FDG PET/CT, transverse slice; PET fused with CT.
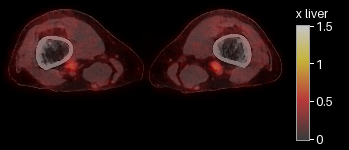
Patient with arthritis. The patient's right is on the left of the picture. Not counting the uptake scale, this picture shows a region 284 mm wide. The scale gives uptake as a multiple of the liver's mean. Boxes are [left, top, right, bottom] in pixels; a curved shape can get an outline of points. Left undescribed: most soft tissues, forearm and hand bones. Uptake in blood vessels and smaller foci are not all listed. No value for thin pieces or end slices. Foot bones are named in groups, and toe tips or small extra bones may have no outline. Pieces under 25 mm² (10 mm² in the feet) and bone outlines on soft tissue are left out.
Thigh level.
| Structure | Location | Uptake |
|---|---|---|
| left femur | [212, 34, 251, 66] | mean uptake 0.1 times the liver's |
| right femur | [36, 35, 73, 68] | mean uptake 0.1 times the liver's |